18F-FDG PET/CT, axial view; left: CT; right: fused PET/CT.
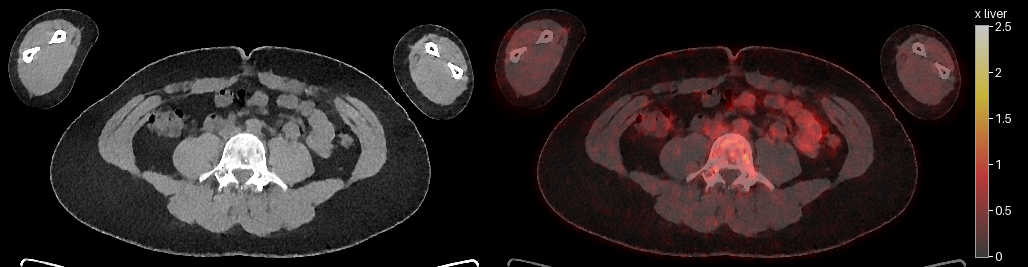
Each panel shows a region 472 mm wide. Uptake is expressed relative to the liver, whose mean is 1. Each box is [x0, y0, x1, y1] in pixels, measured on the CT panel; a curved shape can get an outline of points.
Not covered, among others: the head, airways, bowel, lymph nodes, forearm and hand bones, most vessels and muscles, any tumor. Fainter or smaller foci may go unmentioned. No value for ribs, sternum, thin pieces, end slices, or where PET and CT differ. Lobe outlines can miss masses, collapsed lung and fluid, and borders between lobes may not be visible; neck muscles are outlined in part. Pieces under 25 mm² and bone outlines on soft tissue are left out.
Abdomen.
On this slice:
- Aorta: [248, 119, 259, 131]
- Left paraspinal muscles: [246, 188, 311, 233]; about 0.2 x liver
- Right paraspinal muscles: [170, 183, 235, 230]; about 0.2 x liver
- Left psoas muscle: [269, 137, 311, 181]; about 0.1 x liver
- Right psoas muscle: [175, 133, 220, 175]; about 0.2 x liver
- Vertebra: [199, 133, 282, 192]; about 0.8 x liver